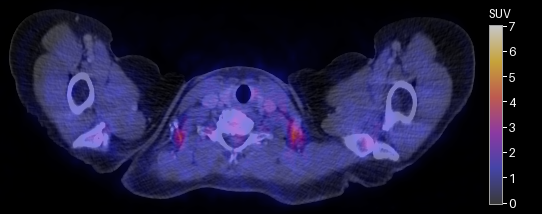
[18F]FDG PET/CT, axial view; fused image.
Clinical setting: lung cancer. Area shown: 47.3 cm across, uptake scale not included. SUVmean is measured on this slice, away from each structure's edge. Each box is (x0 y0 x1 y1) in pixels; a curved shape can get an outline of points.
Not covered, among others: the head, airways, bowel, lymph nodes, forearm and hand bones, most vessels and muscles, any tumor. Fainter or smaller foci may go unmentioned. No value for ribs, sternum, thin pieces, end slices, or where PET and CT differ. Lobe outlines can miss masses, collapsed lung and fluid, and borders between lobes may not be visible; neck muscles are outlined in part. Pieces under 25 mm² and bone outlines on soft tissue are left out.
Lower neck.
The left thyroid lobe is at (258 96 263 104). Right thyroid lobe at (220 88 230 103). Left deep back muscles (part) (241 149 266 170): SUVmean 1.3. The right deep back muscles (part) are at (195 145 225 168), SUVmean 1.1. Left clavicle, (345 134 372 155), SUVmean 1.8. Left humerus (383 79 416 130): SUVmean 0.9. Right humerus (68 71 93 113): SUVmean 0.9. The left scapula is at (372 139 397 159), SUVmean 1.2. Right scapula (74 123 103 146): SUVmean 1.7. The cervical vertebrae (parts of two levels) are at (223 111 251 125) and outline 219,117 221,119 223,117 226,125 232,131 232,133 231,131 220,132 225,144 231,148 224,147 217,139 201,135 198,131 198,126 215,131 218,128 216,123 and (243 122 252 133) and (232 128 243 133) and (235 132 271 150).